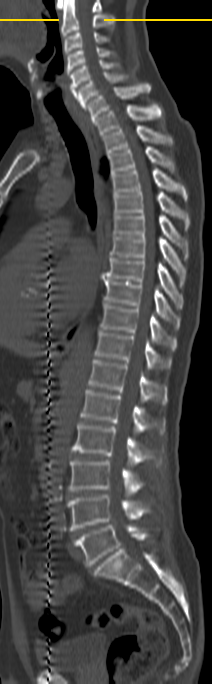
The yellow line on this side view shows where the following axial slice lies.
The line crosses the C2 vertebral body.
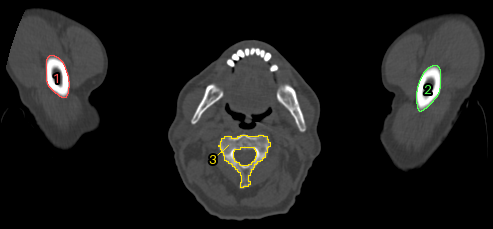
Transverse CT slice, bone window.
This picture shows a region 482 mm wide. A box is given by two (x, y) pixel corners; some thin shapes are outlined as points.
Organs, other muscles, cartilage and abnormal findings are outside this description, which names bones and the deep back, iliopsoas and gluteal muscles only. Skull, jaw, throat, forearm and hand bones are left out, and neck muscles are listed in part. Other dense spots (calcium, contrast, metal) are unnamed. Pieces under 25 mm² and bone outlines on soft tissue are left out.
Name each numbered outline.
1: right humerus
2: left humerus
3: C2 vertebra